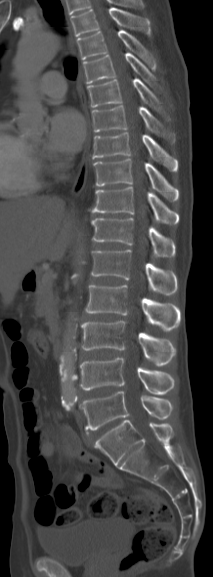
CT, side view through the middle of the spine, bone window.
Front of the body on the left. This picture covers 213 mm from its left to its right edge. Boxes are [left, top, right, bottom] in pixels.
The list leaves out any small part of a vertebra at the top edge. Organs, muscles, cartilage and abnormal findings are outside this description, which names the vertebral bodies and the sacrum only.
Vertebral bodies, top to bottom:
T3: [67, 0, 89, 11] (only partly shown)
T4: [72, 12, 98, 33]
T5: [78, 33, 106, 56]
T6: [84, 57, 113, 81]
T7: [89, 81, 120, 105]
T8: [93, 107, 125, 130]
T9: [93, 134, 130, 156]
T10: [95, 160, 131, 185]
T11: [96, 188, 133, 212]
T12: [94, 219, 133, 243]
L1: [93, 250, 130, 276]
L2: [87, 286, 125, 313]
L3: [83, 322, 124, 350]
L4: [81, 358, 122, 389]
L5: [82, 392, 127, 429]
Sacrum and coccyx: [95, 418, 200, 561]